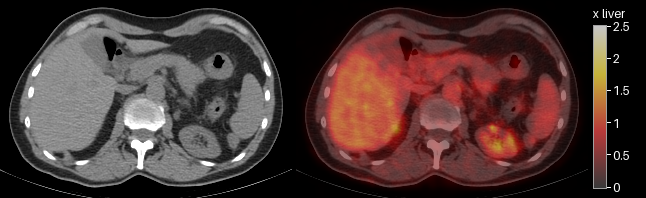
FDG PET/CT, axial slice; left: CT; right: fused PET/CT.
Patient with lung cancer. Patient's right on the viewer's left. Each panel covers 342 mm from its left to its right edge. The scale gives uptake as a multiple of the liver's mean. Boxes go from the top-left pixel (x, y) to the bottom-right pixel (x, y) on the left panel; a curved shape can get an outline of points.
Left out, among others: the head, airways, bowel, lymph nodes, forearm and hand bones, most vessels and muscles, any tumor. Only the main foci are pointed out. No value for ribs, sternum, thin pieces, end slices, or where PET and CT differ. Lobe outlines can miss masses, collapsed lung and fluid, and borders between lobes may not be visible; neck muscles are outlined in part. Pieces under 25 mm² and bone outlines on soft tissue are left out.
Abdominal level.
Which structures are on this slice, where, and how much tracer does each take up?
Outlined structures:
- Left adrenal gland: (177, 100) to (186, 104)
- Gallbladder: (82, 35) to (108, 69); mean uptake 0.5 times the liver's
- Left kidney: (179, 125) to (219, 157); mean uptake 1.0 times the liver's
- Liver: (31, 28) to (167, 151); here 1.1 times the whole liver's mean
- Pancreas: (128, 53) to (195, 92); mean uptake 0.7 times the liver's
- Spleen: (229, 74) to (263, 138); mean uptake 0.7 times the liver's
- Stomach: (204, 53) to (232, 78); mean uptake 0.5 times the liver's
- Aorta: (146, 82) to (164, 101); mean uptake 0.8 times the liver's
- Inferior vena cava: (115, 84) to (134, 93)
- Left deep back muscles: (146, 148) to (201, 178); mean uptake 0.3 times the liver's
- Right deep back muscles: (80, 148) to (134, 176); mean uptake 0.4 times the liver's
- Left psoas: (164, 119) to (169, 134)
- Right psoas: (113, 115) to (122, 135)
- Vertebra: (125, 121) to (162, 130) and (131, 140) to (152, 168)
- Right ribs: (32, 64) to (40, 75) and (28, 87) to (32, 97) and (25, 117) to (29, 127) and (44, 151) to (53, 159) and (75, 161) to (87, 164)
- Left ribs: (264, 62) to (269, 75) and (265, 91) to (269, 100) and (262, 119) to (266, 127) and (232, 153) to (244, 161) and (201, 162) to (213, 165)